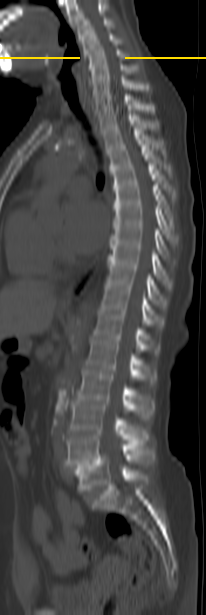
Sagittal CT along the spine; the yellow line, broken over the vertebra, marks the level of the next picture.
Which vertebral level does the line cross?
The slice is at C5.
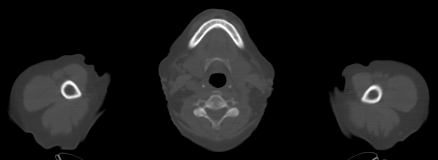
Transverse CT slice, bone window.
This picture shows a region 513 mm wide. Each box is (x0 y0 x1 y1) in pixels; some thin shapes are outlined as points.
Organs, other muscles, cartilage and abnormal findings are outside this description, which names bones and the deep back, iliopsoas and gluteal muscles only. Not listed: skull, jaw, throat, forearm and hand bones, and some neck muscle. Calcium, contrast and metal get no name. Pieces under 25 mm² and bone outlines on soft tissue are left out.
Anatomy:
- C5: outline 215,93 224,100 231,97 237,103 233,104 229,100 226,103 230,108 238,110 237,115 226,116 217,129 206,117 196,116 194,110 199,107 192,104 200,98 207,100
- Left humerus: (361 85 383 103)
- Right humerus: (60 80 80 99)
- Left paraspinal muscles (part): (222 121 232 130)